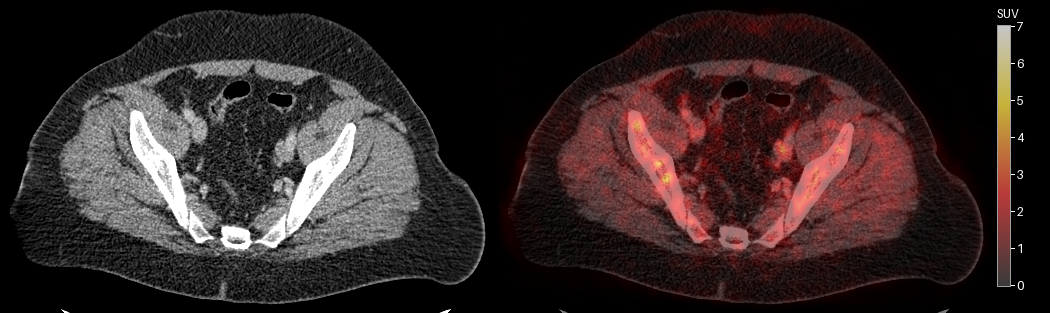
PET/CT with FDG, transverse slice; CT on the left, PET fused with CT on the right.
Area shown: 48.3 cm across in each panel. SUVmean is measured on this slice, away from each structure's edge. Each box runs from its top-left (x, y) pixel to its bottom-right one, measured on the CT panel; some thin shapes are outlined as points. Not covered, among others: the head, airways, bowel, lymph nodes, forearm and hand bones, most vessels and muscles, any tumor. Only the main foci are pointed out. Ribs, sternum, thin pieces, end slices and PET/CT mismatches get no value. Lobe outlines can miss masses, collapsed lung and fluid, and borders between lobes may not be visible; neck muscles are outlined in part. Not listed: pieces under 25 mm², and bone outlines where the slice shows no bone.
The slice passes through the pelvis.
| Structure | Location | Uptake |
|---|---|---|
| left iliac artery | (286, 126) to (296, 145) | - |
| right iliac artery | (183, 108) to (193, 121) | - |
| left iliac vein | (277, 140) to (293, 161) | SUVmean 2.9 |
| right iliac vein | (192, 117) to (205, 141) | SUVmean 2.1 |
| left gluteus maximus | (283, 202) to (408, 258) | SUVmean 0.9 |
| right gluteus maximus | (72, 182) to (190, 252) | SUVmean 0.7 |
| left gluteus medius | (331, 128) to (414, 208) | SUVmean 1.5 |
| right gluteus medius | (64, 112) to (159, 199) | SUVmean 1.1 |
| left gluteus minimus | outline (365, 125) (379, 129) (367, 158) (356, 173) (344, 181) (337, 181) (338, 174) (354, 153) (357, 131) | SUVmean 1.2 |
| right gluteus minimus | outline (112, 106) (119, 106) (125, 112) (128, 139) (146, 175) (138, 173) (121, 155) (112, 127) | SUVmean 1.0 |
| left iliopsoas | (297, 97) to (360, 159) | SUVmean 1.3 |
| right iliopsoas | (126, 88) to (187, 153) | SUVmean 1.3 |
| left ilium | outline (350, 122) (355, 125) (355, 130) (349, 161) (300, 226) (294, 232) (288, 232) (288, 214) (308, 164) (331, 150) | SUVmean 2.4 |
| right ilium | outline (133, 110) (140, 112) (149, 132) (174, 159) (186, 208) (182, 223) (176, 220) (164, 194) (133, 152) (130, 141) (130, 112) | SUVmean 2.5 |
| sacrum | (219, 227) to (251, 249) and (255, 217) to (284, 247) and (189, 213) to (212, 243) | SUVmean 1.5 |